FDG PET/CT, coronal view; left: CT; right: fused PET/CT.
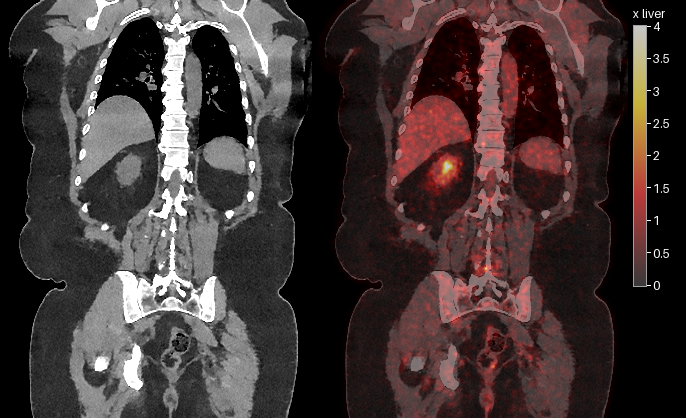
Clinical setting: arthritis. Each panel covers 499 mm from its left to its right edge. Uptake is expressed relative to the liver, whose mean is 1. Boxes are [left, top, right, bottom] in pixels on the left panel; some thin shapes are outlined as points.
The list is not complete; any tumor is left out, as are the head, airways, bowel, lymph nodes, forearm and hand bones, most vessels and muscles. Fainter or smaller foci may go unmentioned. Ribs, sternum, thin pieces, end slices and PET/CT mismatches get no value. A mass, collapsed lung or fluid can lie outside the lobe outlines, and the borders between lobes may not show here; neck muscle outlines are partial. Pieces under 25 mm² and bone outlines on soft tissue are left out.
The plane lies in the back part of the trunk.
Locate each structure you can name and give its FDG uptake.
On this slice:
Right kidney: [116, 154, 140, 183]; mean uptake 2.0 times the liver's
Liver: [80, 94, 153, 179]; here 1.0 times the whole liver's mean
Left lower lobe: [196, 51, 246, 145]; mean uptake 0.3 times the liver's
Right lower lobe: [95, 56, 163, 135]; mean uptake 0.3 times the liver's
Left upper lobe: [193, 25, 232, 58]; mean uptake 0.3 times the liver's
Right upper lobe: [107, 18, 163, 65]; mean uptake 0.3 times the liver's
Spleen: [204, 136, 244, 172]; mean uptake 0.8 times the liver's
Aorta: [185, 54, 202, 115]; mean uptake 0.9 times the liver's
Left deep back muscles: [176, 204, 215, 279] and [179, 0, 195, 22]; mean uptake 0.4 times the liver's
Right deep back muscles: [136, 220, 168, 276] and [155, 0, 173, 19]; mean uptake 0.4 times the liver's
Left gluteus maximus: [208, 312, 254, 417]; mean uptake 0.3 times the liver's
Right gluteus maximus: [75, 328, 109, 417]; mean uptake 0.3 times the liver's
Left gluteus medius: [214, 283, 228, 317]; mean uptake 0.3 times the liver's
Right gluteus medius: [84, 277, 121, 356]; mean uptake 0.4 times the liver's
Left ilium: [200, 275, 215, 321]; mean uptake 0.9 times the liver's
Right ilium: [116, 270, 140, 322]; mean uptake 0.7 times the liver's
Right hip bone: [123, 345, 141, 389]; mean uptake 0.4 times the liver's
Sacrum: [136, 278, 201, 317] and [159, 283, 167, 293] and [177, 283, 184, 296]; mean uptake 0.7 times the liver's
Right femur: [95, 357, 106, 369]
Left scapula: outline 243,0 246,0 242,13 243,18 249,26 252,37 267,56 267,73 265,74 257,52 257,46 250,37 249,30 243,19 222,4 229,9 237,10 243,5; mean uptake 0.6 times the liver's
Right scapula: outline 95,0 116,0 104,5 98,15 94,28 89,29 86,25 86,20 97,12; mean uptake 0.4 times the liver's
Vertebrae (parts of 17 levels): [175, 0, 178, 7] and [171, 13, 179, 22] and [164, 20, 193, 32] and [166, 38, 184, 54] and [165, 55, 183, 69] and [165, 70, 181, 83] and [161, 84, 182, 98] and [164, 99, 184, 113] and [163, 114, 187, 128] and [159, 129, 188, 145] and [159, 146, 187, 164] and [161, 165, 174, 179] and [179, 166, 186, 179] and outline 180,186 182,186 183,192 186,195 192,195 190,198 182,198 179,201 179,204 181,205 181,213 177,211 174,204 174,200 179,194 and [161, 188, 171, 216] and [149, 203, 165, 217] and [183, 208, 186, 213] and [169, 218, 174, 231] and [161, 230, 164, 234] and [170, 237, 174, 253] and [169, 255, 174, 268] and outline 170,270 173,270 184,283 188,283 185,284 182,281 171,277 168,282 164,281 163,283 157,284 155,274 164,278; mean uptake 0.8 times the liver's
Right ribs: outline 140,9 147,9 148,12 135,15 134,17 127,19 126,22 121,24 124,18 126,18 132,13 135,13 and [157, 23, 161, 28] and [164, 38, 167, 44] and [108, 39, 115, 47] and [100, 59, 106, 67] and [94, 75, 101, 83] and [90, 91, 96, 99] and [88, 106, 93, 115] and [82, 124, 88, 133] and [80, 149, 84, 159] and [75, 176, 79, 184] and [82, 203, 86, 212] and [102, 224, 107, 229]
Left ribs: [193, 21, 226, 30] and [185, 35, 189, 43] and [229, 45, 235, 53] and [235, 63, 240, 72] and [239, 81, 245, 89] and [242, 98, 246, 107] and [246, 115, 250, 124] and [247, 136, 252, 148] and [249, 161, 253, 172] and [186, 171, 191, 182] and [247, 191, 252, 200] and [226, 210, 232, 218]
Increased uptake in or close to the right kidney lies at [126, 160, 136, 174]; peak over 4 x liver, where the scale ends.